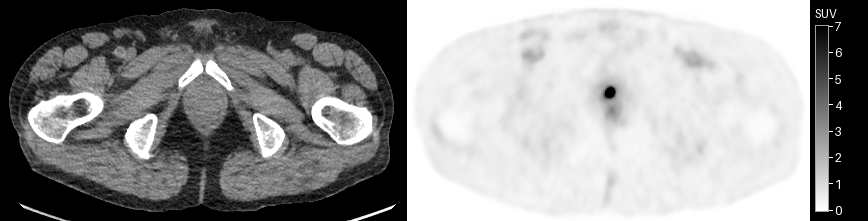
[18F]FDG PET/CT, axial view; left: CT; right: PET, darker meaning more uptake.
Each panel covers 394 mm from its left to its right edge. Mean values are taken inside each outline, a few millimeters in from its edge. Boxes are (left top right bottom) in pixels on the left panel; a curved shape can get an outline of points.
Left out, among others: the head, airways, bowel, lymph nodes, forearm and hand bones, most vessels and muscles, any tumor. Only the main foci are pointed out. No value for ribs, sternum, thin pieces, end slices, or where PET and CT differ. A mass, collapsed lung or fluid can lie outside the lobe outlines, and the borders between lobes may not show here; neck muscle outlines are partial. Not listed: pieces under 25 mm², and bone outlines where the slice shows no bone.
Pelvis.
The right femoral artery is at (115 47 124 56). Left gluteus maximus, (223 149 369 198), SUVmean 0.5. Right gluteus maximus, (36 144 185 197), SUVmean 0.5. Left iliopsoas (300 66 332 94): SUVmean 0.5. Right iliopsoas (73 57 108 84): SUVmean 0.5. The left ischium is at (253 113 284 157), SUVmean 0.8. The left pubic bone is at (206 59 231 90), SUVmean 0.7. Right ischium, (126 114 156 157), SUVmean 0.9. The right pubic bone is at (179 59 202 86). Left femur (311 97 371 144): SUVmean 0.3. The right femur is at (29 91 104 142), SUVmean 0.3.
Further areas of uptake in the abdomen or pelvis: (197 86 208 98); peak above SUV 7, the top of the scale.